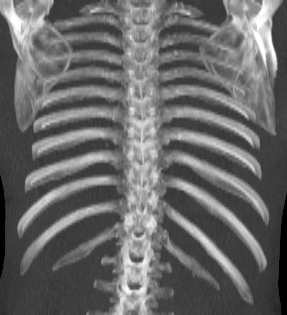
CT, coronal projection of the back half of the rib cage (maximum intensity).
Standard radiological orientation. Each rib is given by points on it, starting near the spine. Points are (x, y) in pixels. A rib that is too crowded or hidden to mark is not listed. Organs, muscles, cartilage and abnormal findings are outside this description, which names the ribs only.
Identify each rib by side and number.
Right rib 1: (112, 9) (91, 9)
Right rib 2: (111, 20) (91, 19) (70, 24)
Right rib 3: (111, 39) (90, 36) (70, 36)
Right rib 4: (111, 56) (90, 55)
Right rib 5: (111, 74) (90, 72) (70, 75)
Right rib 6: (111, 93) (91, 90) (70, 94)
Right rib 7: (112, 112) (91, 112) (71, 115)
Right rib 8: (113, 133) (92, 133) (71, 138)
Right rib 9: (113, 157) (92, 158) (71, 165)
Right rib 10: (113, 179) (93, 180) (72, 187)
Right rib 11: (113, 205) (92, 208) (70, 217)
Right rib 12: (110, 233) (88, 246) (67, 258)
Left rib 1: (170, 9) (191, 11)
Left rib 2: (170, 20) (191, 21) (211, 28)
Left rib 3: (169, 39) (190, 38)
Left rib 4: (169, 56) (190, 56)
Left rib 5: (170, 73) (190, 71) (211, 78)
Left rib 6: (170, 92) (191, 90) (212, 96)
Left rib 7: (171, 112) (191, 112) (212, 119)
Left rib 8: (171, 133) (192, 137) (213, 144)
Left rib 9: (171, 157) (192, 162) (213, 174)
Left rib 10: (172, 181) (193, 190) (213, 204)
Left rib 11: (171, 212) (190, 227) (209, 245)
Left rib 12: (168, 243) (187, 260) (207, 275)